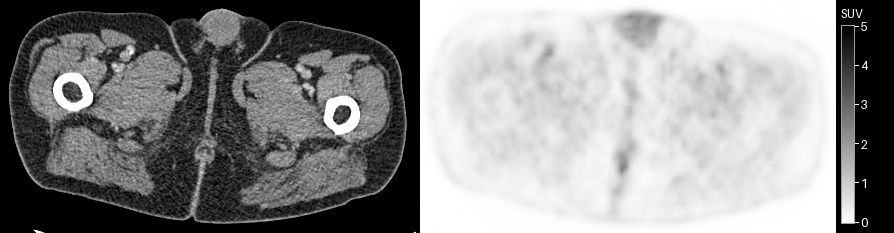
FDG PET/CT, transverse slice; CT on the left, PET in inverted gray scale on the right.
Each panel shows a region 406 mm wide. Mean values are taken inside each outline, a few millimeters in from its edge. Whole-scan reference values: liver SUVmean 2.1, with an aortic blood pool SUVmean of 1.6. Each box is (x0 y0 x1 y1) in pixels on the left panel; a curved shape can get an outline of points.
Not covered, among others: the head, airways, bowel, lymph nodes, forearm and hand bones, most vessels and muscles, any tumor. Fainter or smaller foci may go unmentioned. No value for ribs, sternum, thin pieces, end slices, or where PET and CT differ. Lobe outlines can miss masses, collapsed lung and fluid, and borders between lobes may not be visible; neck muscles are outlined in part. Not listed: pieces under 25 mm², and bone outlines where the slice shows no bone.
Upper thighs.
The left gluteus maximus is at (247 149 362 205), SUVmean about 0.5. Right gluteus maximus, (55 130 149 189), SUVmean about 0.5. Left femur (324 95 359 133): SUVmean about 0.4. Right femur, (53 72 91 110), SUVmean about 0.6.